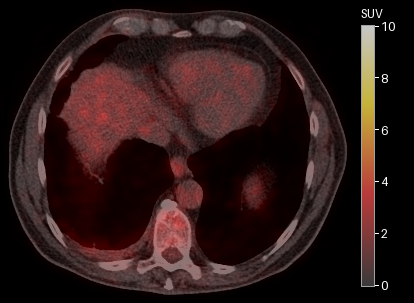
18F-FDG PET/CT, transverse slice; PET fused with CT.
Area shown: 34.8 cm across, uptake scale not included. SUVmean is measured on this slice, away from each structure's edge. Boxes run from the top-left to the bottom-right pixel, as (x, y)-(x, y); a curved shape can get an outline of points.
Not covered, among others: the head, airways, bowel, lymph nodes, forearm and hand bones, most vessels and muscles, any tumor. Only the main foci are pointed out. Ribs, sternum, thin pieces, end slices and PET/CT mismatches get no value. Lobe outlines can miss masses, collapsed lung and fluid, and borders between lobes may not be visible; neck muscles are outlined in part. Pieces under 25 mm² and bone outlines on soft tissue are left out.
Level of the lung bases and upper abdomen.
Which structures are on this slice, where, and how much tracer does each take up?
| Structure | Location | Uptake |
|---|---|---|
| liver | (62, 64)-(148, 158) | mean SUV 1.9 |
| lower lobe of the left lung | (189, 124)-(309, 263) | mean SUV 0.4, well below the liver |
| lower lobe of the right lung | (45, 72)-(172, 249) | mean SUV 0.6, well below the liver |
| middle lobe of the right lung | (74, 35)-(122, 71) | - |
| upper lobe of the left lung | (265, 66)-(309, 126) | mean SUV 0.4, well below the liver |
| spleen | (249, 186)-(255, 195) | - |
| heart muscle | (189, 61)-(265, 141) | mean SUV 1.0, below the liver |
| right atrium | (153, 102)-(172, 125) | - |
| left ventricle | (213, 69)-(259, 120) | mean SUV 1.3, below the liver |
| right ventricle | (162, 49)-(242, 105) | mean SUV 1.4, below the liver |
| aorta | (176, 179)-(202, 208) | mean SUV 1.6, below the liver |
| IVC | (137, 122)-(168, 146) | mean SUV 1.4, below the liver |
| left paraspinal muscles | (174, 272)-(222, 288) | mean SUV 0.8 |
| right paraspinal muscles | (120, 270)-(162, 285) | mean SUV 0.6 |
| vertebrae (parts of two levels) | (137, 203)-(200, 279) and (164, 278)-(171, 289) | mean SUV 2.2 |
| right ribs | (54, 58)-(70, 80) and (39, 110)-(45, 134) and (39, 161)-(45, 185) and (48, 216)-(67, 248) and (100, 259)-(130, 269) | - |
| left ribs | (290, 66)-(304, 89) and (310, 113)-(316, 135) and (305, 162)-(312, 188) and (263, 221)-(296, 260) and (209, 263)-(233, 273) | - |